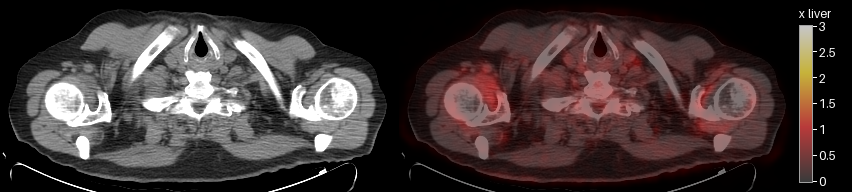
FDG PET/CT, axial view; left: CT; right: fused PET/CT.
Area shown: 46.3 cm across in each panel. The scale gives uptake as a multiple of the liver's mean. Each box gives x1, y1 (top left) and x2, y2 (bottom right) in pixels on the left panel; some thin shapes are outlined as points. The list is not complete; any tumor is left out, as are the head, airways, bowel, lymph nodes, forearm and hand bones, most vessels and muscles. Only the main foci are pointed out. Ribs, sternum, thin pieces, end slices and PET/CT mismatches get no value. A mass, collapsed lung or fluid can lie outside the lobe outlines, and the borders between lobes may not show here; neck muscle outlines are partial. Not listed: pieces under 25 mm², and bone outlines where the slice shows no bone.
Lower neck and top of the chest.
Outlined structures:
- Left paraspinal muscles: x1=204 y1=114 x2=229 y2=139; about 0.3 x liver
- Right paraspinal muscles: x1=166 y1=115 x2=193 y2=141; about 0.3 x liver
- Left clavicle: outline 237,40 246,42 258,52 272,78 276,92 264,74 236,46
- Right clavicle: outline 170,28 174,29 170,41 134,76 140,56; about 0.2 x liver
- Left humerus: x1=314 y1=78 x2=356 y2=119; about 0.2 x liver
- Right humerus: x1=46 y1=82 x2=84 y2=121; about 0.3 x liver
- Left scapula: x1=289 y1=87 x2=321 y2=121 and x1=315 y1=134 x2=331 y2=150; about 0.4 x liver
- Right scapula: x1=66 y1=93 x2=111 y2=126 and x1=76 y1=135 x2=89 y2=158; about 0.4 x liver
- Vertebrae (parts of two levels): x1=185 y1=72 x2=216 y2=98 and x1=166 y1=99 x2=230 y2=119; about 0.5 x liver
- Right rib: x1=142 y1=95 x2=176 y2=111
- Left rib: x1=226 y1=100 x2=244 y2=111